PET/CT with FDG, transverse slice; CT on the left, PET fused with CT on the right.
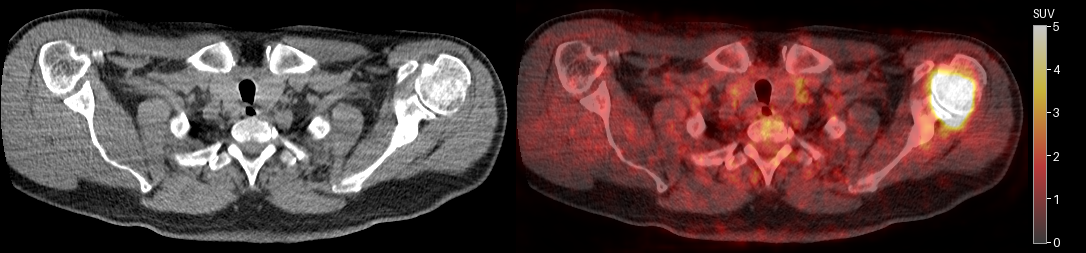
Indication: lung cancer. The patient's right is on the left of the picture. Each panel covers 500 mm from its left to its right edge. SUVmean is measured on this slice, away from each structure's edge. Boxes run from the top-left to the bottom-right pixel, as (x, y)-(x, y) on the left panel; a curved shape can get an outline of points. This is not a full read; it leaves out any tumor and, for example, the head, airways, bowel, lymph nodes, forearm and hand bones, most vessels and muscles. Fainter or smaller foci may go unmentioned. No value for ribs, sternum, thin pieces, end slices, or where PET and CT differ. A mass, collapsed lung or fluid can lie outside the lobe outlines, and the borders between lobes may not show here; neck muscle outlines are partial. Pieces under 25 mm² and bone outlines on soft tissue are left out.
Lower neck and top of the chest.
Left thyroid lobe (253, 71)-(281, 107): SUVmean 1.4. Right thyroid lobe (221, 72)-(252, 111): SUVmean 1.4. The left deep back muscles are at (260, 160)-(296, 191), SUVmean 1.1. The right deep back muscles are at (206, 163)-(243, 191), SUVmean 1.6. The left clavicle is at (267, 45)-(316, 74), SUVmean 1.3. Right clavicle (187, 43)-(233, 72): SUVmean 1.4. Left humerus (415, 55)-(469, 114): SUVmean 1.7 outside the focus. Right humerus, (39, 41)-(89, 95), SUVmean 0.9. The left scapula is at outline (414, 93) (434, 113) (434, 117) (422, 118) (417, 124) (416, 136) (391, 154) (358, 189) (336, 190) (345, 177) (364, 170) (382, 154) (397, 124) (394, 99) (398, 95) (403, 97) and (398, 61)-(417, 82), SUVmean 1.8. Right scapula outline (86, 81) (94, 101) (92, 123) (95, 137) (105, 156) (138, 174) (150, 185) (147, 190) (141, 189) (139, 180) (130, 171) (108, 163) (94, 144) (85, 117) (64, 102) (66, 96) and (93, 51)-(101, 57): SUVmean 1.3. Sternum: (266, 47)-(270, 54). Vertebrae (parts of two levels) (232, 117)-(270, 141) and (228, 145)-(240, 153) and (263, 145)-(273, 151) and outline (274, 148) (273, 153) (264, 159) (257, 169) (251, 184) (243, 166) (232, 154) (240, 152) (244, 159) (253, 162) (261, 152) (271, 151) and (209, 152)-(230, 168) and (281, 152)-(294, 164): SUVmean 2.3. Right ribs at (172, 114)-(188, 136) and (177, 143)-(220, 165). Left ribs at (308, 119)-(328, 138) and (273, 129)-(305, 158).
An area of increased uptake lies at the edge of the left humerus, covering (412, 70)-(457, 129); peak above SUV 5, the top of the scale.